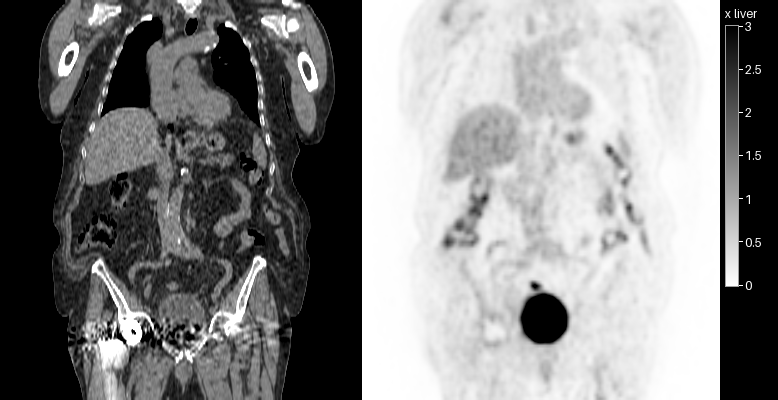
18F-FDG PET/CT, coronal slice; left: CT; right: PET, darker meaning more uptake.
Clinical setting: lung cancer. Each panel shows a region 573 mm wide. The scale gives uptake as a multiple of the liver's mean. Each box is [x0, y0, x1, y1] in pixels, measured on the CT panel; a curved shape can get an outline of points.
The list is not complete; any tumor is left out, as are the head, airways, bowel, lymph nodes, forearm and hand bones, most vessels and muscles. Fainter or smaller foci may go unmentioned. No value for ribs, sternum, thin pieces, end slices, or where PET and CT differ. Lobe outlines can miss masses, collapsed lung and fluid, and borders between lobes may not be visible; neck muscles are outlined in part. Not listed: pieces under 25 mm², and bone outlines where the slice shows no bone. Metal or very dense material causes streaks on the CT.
The plane lies in the middle of the trunk.
| Structure | Location | Uptake |
|---|---|---|
| bladder | [166, 300, 205, 343] | peak above the display maximum of 3 x liver |
| liver | [84, 109, 158, 183] and [165, 134, 171, 149] | here 1.0 times the whole liver's mean |
| lower lobe of the right lung | [101, 106, 115, 115] and [169, 125, 172, 127] | - |
| middle lobe of the right lung | [104, 81, 148, 108] | about 0.3 x liver |
| upper lobe of the left lung | [212, 25, 259, 124] | about 0.2 x liver |
| upper lobe of the right lung | [112, 19, 162, 80] | about 0.3 x liver |
| pancreas | [211, 153, 233, 168] | about 0.4 x liver |
| spleen | [253, 134, 266, 168] | about 0.7 x liver |
| stomach with its contents | [194, 131, 224, 152] | about 1.0 x liver |
| heart muscle | outline 209,87 215,87 216,91 222,91 225,94 229,103 229,115 219,124 212,124 211,127 206,127 205,124 197,124 195,119 214,119 221,108 220,100 216,96 212,96 211,93 206,93 | about 0.8 x liver |
| left atrium | [177, 81, 203, 115] | about 0.7 x liver |
| right atrium | [150, 91, 175, 115] | about 0.8 x liver |
| left ventricle | [195, 94, 220, 118] | about 0.7 x liver |
| aorta | outline 204,31 216,34 219,37 218,43 215,46 204,46 203,49 184,49 173,62 171,90 166,93 160,81 153,77 152,66 154,59 163,52 165,47 173,47 174,44 186,44 187,41 191,40 191,37 203,34 and [168, 169, 186, 236] | about 0.8 x liver |
| left iliac artery | outline 220,259 225,259 226,262 230,262 231,274 229,280 227,283 223,284 217,296 215,293 216,284 218,284 221,278 224,278 226,274 225,266 and outline 182,237 186,237 186,240 189,241 190,244 194,244 194,246 200,250 203,256 201,261 199,258 196,258 196,256 193,255 189,249 187,249 | - |
| right iliac artery | outline 136,262 162,262 162,265 158,265 157,268 150,268 149,265 141,265 140,268 137,268 134,272 134,277 131,277 131,269 132,266 136,265 | - |
| left iliac vein | [173, 241, 190, 258] | - |
| left external iliac or femoral vein | [210, 306, 216, 315] | - |
| right common iliac vein | [160, 241, 173, 258] | - |
| right iliac vein | [143, 284, 150, 299] | - |
| IVC | [153, 144, 172, 236] and [160, 116, 175, 121] | about 0.8 x liver |
| portal or splenic vein | [204, 159, 211, 161] | - |
| pulmonary artery | [174, 59, 195, 80] | about 0.8 x liver |
| left gluteus medius | [259, 278, 268, 308] | - |
| right gluteus medius | [84, 284, 99, 324] | about 0.4 x liver |
| left gluteus minimus | [250, 278, 262, 315] | about 0.2 x liver |
| right gluteus minimus | [99, 278, 112, 321] | about 0.3 x liver |
| left iliopsoas muscle | outline 249,266 248,277 235,300 233,311 221,308 220,300 226,296 231,287 235,286 and [236, 328, 250, 352] | about 0.3 x liver |
| right iliopsoas muscle | outline 111,275 113,278 118,278 123,286 127,287 128,291 132,291 138,297 141,306 140,311 131,311 118,287 113,283 | about 0.4 x liver |
| left iliac bone, acetabulum and superior pubic ramus | outline 256,256 265,259 265,265 256,272 253,278 242,315 240,318 238,315 234,319 233,324 230,325 229,333 226,333 225,336 207,336 209,325 216,312 231,312 232,316 235,315 239,294 242,287 245,286 253,265 253,259 | about 0.4 x liver |
| left pubis | [185, 344, 201, 361] | - |
| right pelvic bone | outline 97,259 101,259 108,277 117,287 129,311 142,312 143,316 148,316 150,319 153,328 151,336 143,336 140,343 128,343 127,337 122,336 116,303 103,278 96,274 95,271 92,271 92,266 | about 0.5 x liver |
| right pubis | [173, 353, 182, 361] | - |
| left femur | [230, 325, 239, 333] | - |
| right femur | [122, 328, 134, 343] | - |
| left humerus | [298, 53, 316, 93] and [287, 19, 298, 33] | about 0.3 x liver |
| right humerus | [59, 44, 77, 74] | about 0.3 x liver |
| left scapula | [262, 16, 287, 36] and [283, 0, 298, 8] | about 0.4 x liver |
| right scapula | [89, 3, 120, 24] | about 0.5 x liver |
| vertebra | [176, 0, 205, 11] | about 0.6 x liver |
| right ribs | [141, 16, 151, 21] and [126, 28, 132, 33] and [116, 47, 121, 55] and [110, 62, 115, 68] and [105, 75, 110, 80] and [102, 87, 107, 96] and [98, 103, 101, 115] and [89, 122, 93, 130] and [82, 147, 85, 158] and [80, 175, 83, 180] | - |
| left ribs | [225, 22, 235, 30] and [243, 37, 250, 49] and [250, 56, 256, 65] and [256, 72, 260, 80] and [258, 84, 262, 93] and [258, 100, 262, 108] and [260, 116, 263, 124] and [266, 134, 269, 146] and [270, 162, 274, 174] and [266, 187, 271, 193] | - |
On PET there is increased uptake at [158, 294, 205, 343], in or next to the bladder (peak above the display maximum of 3 x liver).
There is also increased uptake at [109, 206, 117, 215] and [83, 241, 88, 243] (brightest of these: up to 2.3 x liver), outside the named organs. Uptake is also increased at [169, 281, 177, 290], [119, 197, 124, 202] and [246, 147, 249, 152] (brightest of these: peak above the display maximum of 3 x liver).